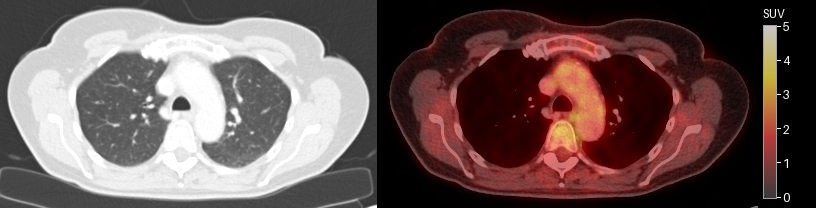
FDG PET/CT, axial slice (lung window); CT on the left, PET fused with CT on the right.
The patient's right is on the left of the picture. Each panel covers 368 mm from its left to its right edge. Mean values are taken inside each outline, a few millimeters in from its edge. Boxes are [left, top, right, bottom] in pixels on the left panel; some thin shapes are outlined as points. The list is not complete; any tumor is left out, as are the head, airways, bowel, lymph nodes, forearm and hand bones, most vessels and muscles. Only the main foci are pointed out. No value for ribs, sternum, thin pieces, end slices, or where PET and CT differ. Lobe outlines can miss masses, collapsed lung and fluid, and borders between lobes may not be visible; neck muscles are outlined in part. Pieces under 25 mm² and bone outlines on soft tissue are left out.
The slice passes through the chest.
| Structure | Location | Uptake |
|---|---|---|
| left lower lobe | [203, 142, 253, 167] | - |
| left upper lobe | [209, 56, 291, 160] | SUVmean about 0.7 |
| right upper lobe | [77, 51, 168, 166] | SUVmean about 0.6 |
| aorta | [175, 62, 223, 140] | SUVmean about 2.3 |
| left deep back muscles | [186, 168, 214, 184] | SUVmean about 1.3 |
| right deep back muscles | [146, 167, 176, 186] | SUVmean about 1.4 |
| left scapula | outline 311,125 318,125 319,129 305,135 296,153 279,165 266,183 261,184 276,165 294,152 303,131 | - |
| right scapula | [48, 114, 89, 176] | - |
| sternum | [161, 35, 218, 56] | - |
| vertebra | [166, 121, 196, 150] and [163, 155, 196, 175] | SUVmean about 2.7 |
| right ribs | [141, 45, 148, 57] and [98, 50, 116, 66] and [70, 90, 74, 106] and [73, 124, 82, 140] and [89, 151, 105, 167] | - |
| left ribs | [258, 56, 273, 70] and [292, 90, 297, 103] and [284, 118, 293, 132] and [267, 144, 279, 161] and [197, 151, 233, 173] | - |